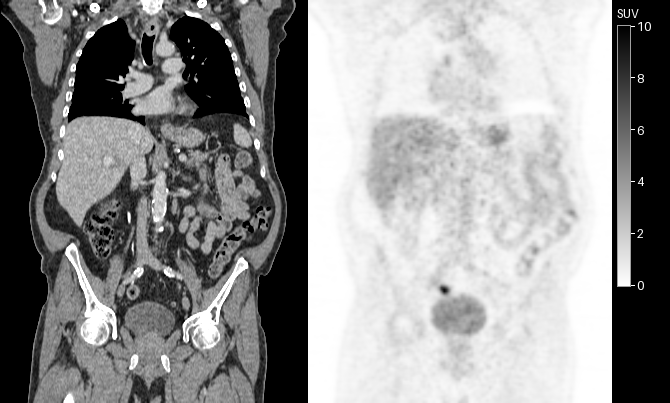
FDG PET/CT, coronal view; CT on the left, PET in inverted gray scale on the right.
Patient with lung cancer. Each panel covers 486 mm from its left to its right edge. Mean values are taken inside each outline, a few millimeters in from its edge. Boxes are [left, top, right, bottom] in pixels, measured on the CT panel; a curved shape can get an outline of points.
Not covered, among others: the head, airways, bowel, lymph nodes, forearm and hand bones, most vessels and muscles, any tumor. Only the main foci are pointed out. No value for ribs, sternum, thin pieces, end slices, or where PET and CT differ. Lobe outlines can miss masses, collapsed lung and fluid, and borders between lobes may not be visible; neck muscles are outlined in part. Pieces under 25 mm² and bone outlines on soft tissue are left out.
The plane lies in the middle of the trunk.
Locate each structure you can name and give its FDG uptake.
| Structure | Location | Uptake |
|---|---|---|
| left adrenal | [183, 176, 185, 179] | - |
| bladder | [125, 306, 174, 335] | SUV up to 5.1 here |
| liver | [56, 116, 152, 226] | mean SUV 2.9 |
| lower lobe of the left lung | [194, 109, 219, 117] and [235, 112, 247, 117] | - |
| lower lobe of the right lung | outline 126,103 130,105 131,115 134,118 142,116 144,123 140,123 136,119 114,117 113,115 85,115 89,112 109,111 115,107 122,107 | - |
| middle lobe of the right lung | [68, 90, 125, 119] | mean SUV 0.5, well below the liver |
| upper lobe of the left lung | [170, 17, 244, 111] | mean SUV 0.5, well below the liver |
| upper lobe of the right lung | [72, 21, 133, 98] | mean SUV 0.5, well below the liver |
| pancreas | [184, 152, 207, 166] | mean SUV 1.9, below the liver |
| spleen | [234, 124, 251, 147] | mean SUV 2.1, below the liver |
| stomach with its contents | [167, 127, 203, 147] | mean SUV 3.6, above the liver |
| left atrium | [138, 88, 174, 113] | mean SUV 1.6, below the liver |
| aorta | [152, 171, 166, 224] and [155, 43, 174, 55] | mean SUV 2.2, below the liver |
| left iliac artery | [162, 264, 182, 278] | - |
| right iliac artery | [123, 266, 142, 282] | - |
| left common iliac vein | [145, 253, 160, 269] | mean SUV 1.5, below the liver |
| left iliac vein | [182, 296, 189, 310] | - |
| right common iliac vein | [134, 253, 146, 267] | mean SUV 1.4, below the liver |
| right iliac vein | [117, 283, 124, 295] | - |
| IVC | [136, 195, 147, 252] and [129, 150, 146, 183] and [128, 124, 144, 143] | mean SUV 2.1, below the liver |
| portal or splenic vein | [96, 157, 116, 164] and [178, 156, 186, 160] | - |
| pulmonary artery | [124, 73, 151, 96] and [162, 58, 181, 74] | mean SUV 1.7, below the liver |
| left gluteus medius | [241, 277, 247, 297] and [241, 307, 242, 314] | - |
| right gluteus medius | [54, 266, 69, 310] | mean SUV 0.9 |
| left gluteus minimus | [223, 281, 242, 325] | mean SUV 1.0 |
| right gluteus minimus | [70, 266, 81, 312] | mean SUV 0.9 |
| left iliopsoas muscle | outline 180,262 193,270 203,291 221,279 233,264 233,269 224,288 218,292 203,310 194,312 192,310 192,296 184,282 and [208, 337, 225, 370] | mean SUV 0.9 |
| right iliopsoas muscle | [82, 259, 121, 306] and [75, 345, 89, 363] | mean SUV 0.9 |
| left iliac bone and acetabulum | outline 241,257 246,262 247,267 234,277 219,306 218,320 216,323 202,323 196,329 194,327 190,329 188,340 185,342 182,336 183,322 195,313 205,311 211,305 219,292 225,288 237,261 | mean SUV 1.2 |
| left ischiopubic ramus | [161, 354, 169, 372] | - |
| right iliac bone and acetabulum | outline 70,244 76,247 81,271 95,299 102,306 109,307 114,313 114,318 116,319 116,336 114,338 112,338 112,330 106,327 104,323 97,320 87,320 87,317 84,316 86,310 84,291 72,262 65,254 65,249 | mean SUV 1.4 |
| right ischiopubic ramus | [129, 354, 137, 368] | - |
| left clavicle | [197, 0, 205, 8] | - |
| right clavicle | [90, 4, 98, 12] | - |
| left femur | [192, 324, 219, 348] | mean SUV 0.9 |
| right femur | [81, 317, 108, 344] and [63, 392, 73, 402] | mean SUV 1.1 |
| left humerus | [239, 0, 246, 3] | - |
| right humerus | [38, 0, 61, 23] | mean SUV 0.6 |
| vertebrae (parts of two levels) | [141, 0, 161, 10] and [147, 11, 156, 14] | mean SUV 1.5 |
| right ribs | [103, 17, 116, 25] and [85, 32, 93, 38] and [76, 51, 81, 55] and [70, 64, 75, 70] and [68, 79, 73, 85] and [65, 92, 70, 100] and [63, 107, 67, 117] and [60, 126, 64, 138] and [58, 150, 62, 158] and [51, 172, 55, 181] | - |
| left ribs | [186, 11, 200, 18] and [211, 24, 219, 29] and [225, 39, 230, 46] and [231, 54, 236, 61] and [235, 67, 238, 76] and [239, 82, 244, 91] and [244, 97, 249, 108] and [250, 116, 254, 126] and [255, 141, 258, 149] and [260, 167, 264, 175] | - |
Increased uptake in or close to the bladder lies at [132, 309, 148, 323], [150, 304, 166, 316] and [157, 328, 162, 333]; highest among them: SUV up to 5.1 here.
Further areas of uptake in the abdomen or pelvis: [131, 285, 140, 293]; SUV up to 9.5 here.